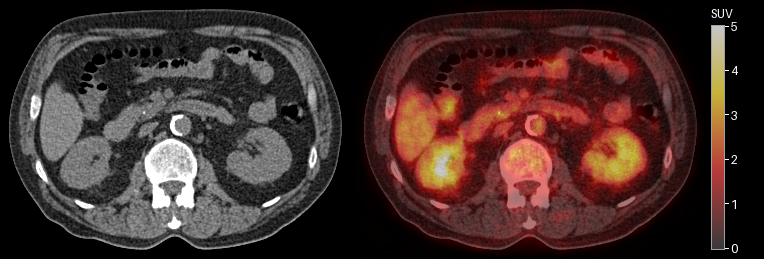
PET/CT with FDG, transverse slice; CT on the left, PET fused with CT on the right.
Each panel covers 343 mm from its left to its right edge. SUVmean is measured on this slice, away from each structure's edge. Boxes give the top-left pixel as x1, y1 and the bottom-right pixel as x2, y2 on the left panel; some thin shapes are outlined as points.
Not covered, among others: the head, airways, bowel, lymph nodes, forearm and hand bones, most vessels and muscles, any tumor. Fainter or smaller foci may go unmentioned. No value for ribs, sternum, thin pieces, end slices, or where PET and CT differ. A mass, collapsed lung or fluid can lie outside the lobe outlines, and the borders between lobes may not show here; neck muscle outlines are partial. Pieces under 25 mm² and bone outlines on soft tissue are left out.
The slice passes through the abdomen.
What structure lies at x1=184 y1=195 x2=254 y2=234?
Left deep back muscles, SUVmean about 0.7.
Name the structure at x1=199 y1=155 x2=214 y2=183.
Left psoas, SUVmean about 0.8.
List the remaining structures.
Right psoas: x1=132 y1=160 x2=143 y2=185
Aorta: x1=170 y1=115 x2=189 y2=134; SUVmean about 2.2, similar to the liver
Right deep back muscles: x1=95 y1=200 x2=168 y2=236; SUVmean about 0.6
Right kidney: x1=61 y1=137 x2=111 y2=188; SUVmean about 3.4, above the liver
Pancreas: x1=121 y1=103 x2=158 y2=120; SUVmean about 2.2, similar to the liver
Vertebrae (parts of two levels): x1=145 y1=138 x2=195 y2=207 and x1=159 y1=195 x2=169 y2=207 and x1=178 y1=195 x2=186 y2=205 and x1=169 y1=218 x2=180 y2=228; SUVmean about 2.2
Liver: x1=39 y1=83 x2=83 y2=160; SUVmean about 2.5
Inferior vena cava: x1=139 y1=123 x2=155 y2=134
Left ribs: x1=310 y1=146 x2=315 y2=167 and x1=264 y1=197 x2=278 y2=205
Right ribs: x1=30 y1=95 x2=40 y2=117 and x1=36 y1=160 x2=46 y2=180 and x1=75 y1=200 x2=92 y2=207
Left kidney: x1=227 y1=128 x2=291 y2=182; SUVmean about 3.1, above the liver
Increased uptake in or close to the right kidney lies at x1=79 y1=151 x2=95 y2=178; peak over SUV 5, where the scale ends.